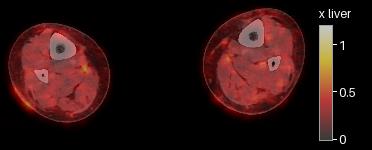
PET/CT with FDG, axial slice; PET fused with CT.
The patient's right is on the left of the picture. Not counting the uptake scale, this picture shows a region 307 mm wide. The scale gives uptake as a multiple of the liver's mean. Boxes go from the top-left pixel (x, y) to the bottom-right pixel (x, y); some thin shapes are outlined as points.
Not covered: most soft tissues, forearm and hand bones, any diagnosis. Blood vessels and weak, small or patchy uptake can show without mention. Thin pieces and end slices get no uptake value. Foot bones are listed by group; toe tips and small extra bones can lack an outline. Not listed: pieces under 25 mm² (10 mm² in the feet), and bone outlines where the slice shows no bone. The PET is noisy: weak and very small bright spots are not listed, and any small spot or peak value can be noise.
The slice passes through the lower legs.
Left fibula: (268, 56) to (279, 70). The right fibula is at (35, 68) to (48, 83). The left tibia is at (239, 19) to (264, 47), mean uptake 0.1 times the liver's. Right tibia (49, 33) to (75, 60): mean uptake 0.1 times the liver's.